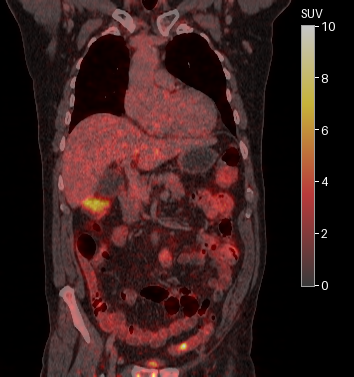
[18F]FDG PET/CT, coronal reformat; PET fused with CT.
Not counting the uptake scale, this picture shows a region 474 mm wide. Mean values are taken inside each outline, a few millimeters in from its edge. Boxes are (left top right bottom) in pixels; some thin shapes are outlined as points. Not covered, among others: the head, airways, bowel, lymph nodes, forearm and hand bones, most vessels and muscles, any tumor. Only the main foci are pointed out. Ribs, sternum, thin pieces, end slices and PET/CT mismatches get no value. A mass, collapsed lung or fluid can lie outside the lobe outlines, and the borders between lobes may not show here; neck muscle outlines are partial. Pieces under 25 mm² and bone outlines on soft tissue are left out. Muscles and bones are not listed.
The plane lies in the middle of the trunk.
Bladder, (145 358 164 367), SUV up to 5.7 here. The gallbladder is at (97 169 121 196), mean SUV 0.8. The liver is at (61 113 215 207), mean SUV 2.3. Lower lobe of the right lung: outline 99,105 111,105 120,110 119,113 87,113 78,119 70,130 73,111 91,109. Middle lobe of the right lung (73 83 125 110): mean SUV 0.5. Upper lobe of the left lung, (167 34 234 132), mean SUV 0.4. Upper lobe of the right lung (75 36 128 85): mean SUV 0.4. Pancreas (120 186 141 224) and (161 173 183 198): mean SUV 1.7. Stomach with its contents (177 144 216 173): mean SUV 0.5. Heart muscle, outline 188,86 201,90 214,103 217,117 214,127 207,134 188,136 187,134 172,132 161,112 169,111 173,114 182,128 191,129 192,131 201,131 208,128 212,119 212,111 204,98 196,93 186,93 178,98 169,97 171,92, mean SUV 1.5. Right atrium, (122 88 157 132), mean SUV 1.8. Left ventricle, (161 94 211 130), mean SUV 1.6. Right ventricle, (154 111 171 134), mean SUV 1.7. Aorta, (129 45 161 106), mean SUV 1.6. Right iliac or femoral artery: (106 334 114 350). Right iliac or femoral vein: (107 345 117 376). The portal or splenic vein is at outline 123,158 131,158 129,163 131,170 147,189 147,198 145,200 130,187 124,167 121,164 and (160 189 169 200), mean SUV 2.1. Pulmonary artery, (153 69 172 87), mean SUV 1.4.
Increased uptake in or close to the bladder lies at (149 362 156 367); SUV up to 5.7 here.
A focus of increased uptake lies over the right pelvic bone, at (151 371 155 376); SUV up to 8.1 here. A focus of increased uptake lies over the right pelvic bone, at (136 373 139 376); SUV up to 6.7 here.
There is also increased uptake at (178 343 186 350) (SUV up to 9.9 here), outside the named organs. Uptake is also increased at (81 197 108 213) (SUV up to 7.5 here).